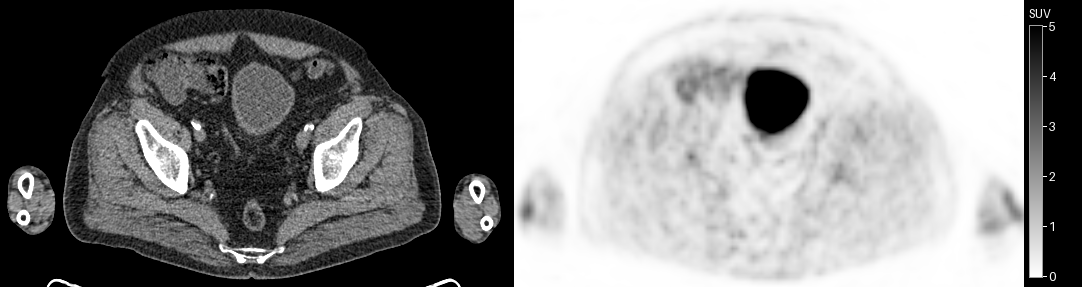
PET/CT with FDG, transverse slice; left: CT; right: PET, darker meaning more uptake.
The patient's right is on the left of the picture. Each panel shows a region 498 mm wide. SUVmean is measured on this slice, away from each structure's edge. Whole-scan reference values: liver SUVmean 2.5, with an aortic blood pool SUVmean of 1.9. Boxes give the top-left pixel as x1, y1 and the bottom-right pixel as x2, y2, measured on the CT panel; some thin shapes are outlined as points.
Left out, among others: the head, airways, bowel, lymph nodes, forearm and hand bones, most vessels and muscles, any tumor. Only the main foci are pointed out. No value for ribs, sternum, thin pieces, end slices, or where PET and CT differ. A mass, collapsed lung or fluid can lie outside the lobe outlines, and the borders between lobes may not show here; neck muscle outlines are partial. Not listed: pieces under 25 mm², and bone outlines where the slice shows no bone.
Pelvic level.
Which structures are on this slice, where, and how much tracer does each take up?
Structures:
- Bladder: x1=233 y1=65 x2=292 y2=133; peak above the display maximum of SUV 5
- Left external iliac artery: x1=304 y1=123 x2=313 y2=131
- Right external iliac artery: x1=191 y1=120 x2=199 y2=128
- Left external iliac vein: x1=295 y1=131 x2=308 y2=148
- Right external iliac vein: x1=194 y1=129 x2=205 y2=141
- Left gluteus maximus: outline 411,197 419,205 419,214 410,224 345,242 305,261 292,262 284,258 295,243 321,226 343,218 388,211; mean SUV 0.6
- Right gluteus maximus: outline 97,188 124,211 165,218 197,229 210,240 219,258 206,262 185,251 133,234 95,227 87,221 86,208 91,192; mean SUV 0.7
- Left gluteus medius: x1=340 y1=118 x2=413 y2=213; mean SUV 0.8
- Right gluteus medius: x1=91 y1=125 x2=140 y2=205 and x1=157 y1=205 x2=165 y2=208; mean SUV 0.8
- Left gluteus minimus: outline 377,118 387,122 380,137 376,161 356,185 346,188 349,175 363,154 366,128; mean SUV 0.9
- Right gluteus minimus: outline 117,120 130,125 137,154 156,175 160,187 143,184 123,161 115,130; mean SUV 0.8
- Left iliopsoas muscle: x1=315 y1=97 x2=368 y2=141; mean SUV 1.0
- Right iliopsoas muscle: x1=132 y1=102 x2=188 y2=147; mean SUV 1.0
- Left iliac bone: x1=314 y1=117 x2=360 y2=191; mean SUV 1.3
- Right iliac bone: x1=137 y1=120 x2=188 y2=193; mean SUV 1.1
- Sacrum: x1=220 y1=245 x2=283 y2=262; mean SUV 0.8